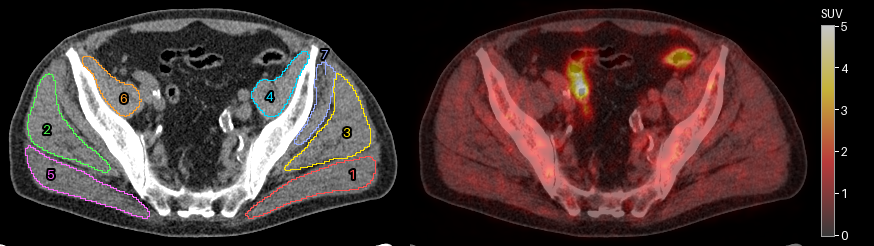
FDG PET/CT, transverse slice; CT on the left, PET fused with CT on the right.
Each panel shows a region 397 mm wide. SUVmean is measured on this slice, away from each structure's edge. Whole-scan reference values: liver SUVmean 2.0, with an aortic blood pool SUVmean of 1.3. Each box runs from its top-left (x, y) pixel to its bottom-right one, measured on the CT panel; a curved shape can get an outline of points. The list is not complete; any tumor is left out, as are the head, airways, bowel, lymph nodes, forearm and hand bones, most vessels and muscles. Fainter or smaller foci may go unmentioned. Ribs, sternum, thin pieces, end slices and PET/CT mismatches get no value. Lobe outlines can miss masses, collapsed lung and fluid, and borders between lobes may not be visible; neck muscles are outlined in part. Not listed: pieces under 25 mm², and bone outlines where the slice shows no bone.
The slice passes through the pelvis.
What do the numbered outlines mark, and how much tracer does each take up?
1: left gluteus maximus, SUVmean 0.8
2: right gluteus medius, SUVmean 0.8
3: left gluteus medius, SUVmean 0.8
4: left iliopsoas, SUVmean 1.1
5: right gluteus maximus, SUVmean 0.8
6: right iliopsoas, SUVmean 0.9
7: left gluteus minimus, SUVmean 0.8
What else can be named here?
Left iliac artery: (239, 90) to (249, 99)
Right external iliac artery: outline (134, 71) (149, 73) (156, 80) (159, 95) (164, 102) (163, 107) (154, 98) (151, 89) (153, 87) (134, 78)
Left external iliac vein: (236, 102) to (252, 119)
Right external iliac vein: (140, 84) to (163, 109)
Right gluteus minimus: outline (60, 64) (66, 65) (79, 109) (101, 137) (104, 147) (85, 138) (63, 107) (56, 79); SUVmean 1.0
Left ilium: outline (313, 45) (316, 55) (312, 104) (306, 121) (267, 171) (263, 184) (253, 196) (250, 182) (254, 142) (262, 130) (287, 109); SUVmean 1.5
Right ilium: outline (70, 48) (78, 56) (79, 63) (92, 74) (102, 101) (126, 120) (138, 137) (143, 150) (144, 174) (139, 189) (133, 186) (124, 167) (80, 106) (79, 90) (67, 55); SUVmean 1.5
Sacrum: outline (250, 150) (250, 196) (232, 216) (220, 212) (227, 204) (226, 195) (213, 199) (210, 204) (213, 215) (190, 213) (182, 216) (177, 213) (180, 202) (176, 196) (166, 197) (169, 212) (160, 215) (144, 193) (147, 180) (145, 160) (153, 178) (165, 188) (215, 193) (239, 181); SUVmean 0.9
There is also increased uptake at (164, 73) to (176, 95) (peak above SUV 5, the top of the scale), outside the named organs.